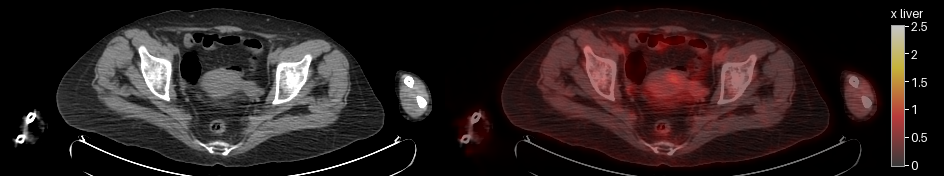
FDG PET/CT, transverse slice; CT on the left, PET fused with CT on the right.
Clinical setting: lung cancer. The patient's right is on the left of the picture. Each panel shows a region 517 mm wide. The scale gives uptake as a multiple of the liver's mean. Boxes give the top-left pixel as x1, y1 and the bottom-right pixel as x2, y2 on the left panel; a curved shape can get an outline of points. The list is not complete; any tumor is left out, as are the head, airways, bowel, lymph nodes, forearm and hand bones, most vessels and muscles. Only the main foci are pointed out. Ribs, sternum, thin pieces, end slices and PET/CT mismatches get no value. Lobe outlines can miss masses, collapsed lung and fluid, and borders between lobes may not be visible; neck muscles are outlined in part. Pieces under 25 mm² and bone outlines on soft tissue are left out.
Pelvis.
The left external iliac or femoral artery is at x1=276 y1=47 x2=281 y2=52. Right external iliac or femoral artery: x1=167 y1=43 x2=172 y2=47. Left external iliac or femoral vein: x1=268 y1=51 x2=277 y2=63. Right external iliac or femoral vein at x1=171 y1=47 x2=177 y2=54. Left gluteus maximus outline 328,110 336,112 335,119 328,125 297,128 255,147 246,146 249,136 269,122 286,116: mean uptake 0.2 times the liver's. Right gluteus maximus, outline 103,93 173,120 185,129 195,145 188,145 141,119 112,110 103,102, mean uptake 0.3 times the liver's. Left gluteus medius x1=306 y1=66 x2=345 y2=111: mean uptake 0.2 times the liver's. The right gluteus medius is at x1=96 y1=47 x2=126 y2=94, mean uptake 0.3 times the liver's. Left gluteus minimus outline 323,60 330,63 329,73 325,79 302,100 294,101: mean uptake 0.2 times the liver's. The right gluteus minimus is at outline 123,46 128,48 131,63 149,93 140,91 119,67 118,59, mean uptake 0.3 times the liver's. Left iliopsoas x1=278 y1=41 x2=323 y2=60: mean uptake 0.3 times the liver's. The right iliopsoas is at x1=133 y1=32 x2=171 y2=59, mean uptake 0.4 times the liver's. Left ilium and acetabulum, x1=273 y1=55 x2=311 y2=104, mean uptake 0.4 times the liver's. The right ilium and acetabulum are at x1=139 y1=46 x2=170 y2=100, mean uptake 0.5 times the liver's. Sacrum: x1=196 y1=141 x2=238 y2=154.